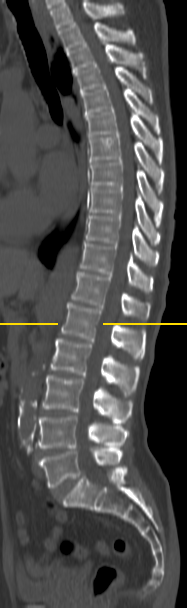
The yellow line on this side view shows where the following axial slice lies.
The line crosses the L1 vertebral body.
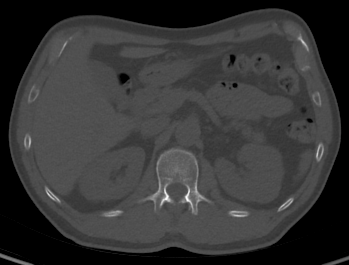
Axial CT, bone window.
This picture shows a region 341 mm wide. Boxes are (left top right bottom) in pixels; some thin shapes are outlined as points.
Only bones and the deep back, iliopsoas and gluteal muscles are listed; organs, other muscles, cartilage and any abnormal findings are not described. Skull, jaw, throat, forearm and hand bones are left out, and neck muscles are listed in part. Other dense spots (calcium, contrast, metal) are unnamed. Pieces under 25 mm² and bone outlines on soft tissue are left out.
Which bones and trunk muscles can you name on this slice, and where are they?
L1 vertebra at (147 149 210 214). The left 9th rib is at (313 93 321 105). The left 10th rib is at (316 144 323 161). Left 11th rib at (278 199 292 211). Left 12th rib at (228 211 248 216). Right 9th rib at (28 86 37 102). Right 10th rib at (24 134 30 149). Right 11th rib at (45 187 59 202). The right 12th rib is at (103 210 122 216). The left deep back muscles are at (181 206 267 240). The right deep back muscles are at (84 206 170 239). Left psoas at (202 162 215 189). The right psoas is at (142 167 153 189).